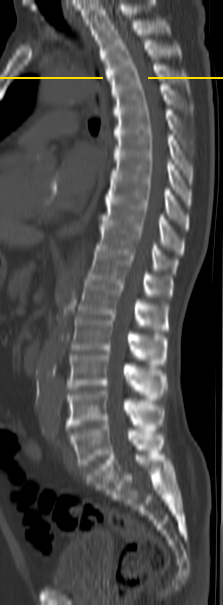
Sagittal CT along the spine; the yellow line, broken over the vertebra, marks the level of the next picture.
The line runs through the body of T4.
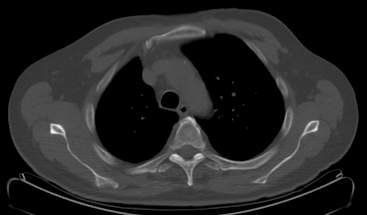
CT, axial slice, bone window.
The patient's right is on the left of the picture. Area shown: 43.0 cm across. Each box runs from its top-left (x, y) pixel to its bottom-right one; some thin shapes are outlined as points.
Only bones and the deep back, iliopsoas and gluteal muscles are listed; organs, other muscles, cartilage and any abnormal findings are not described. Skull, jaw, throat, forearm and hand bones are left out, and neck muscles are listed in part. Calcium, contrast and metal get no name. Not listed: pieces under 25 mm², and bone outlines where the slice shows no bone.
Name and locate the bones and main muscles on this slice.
The T4 vertebra is at (174, 117) to (202, 148) and outline (171, 156) (186, 161) (203, 156) (203, 159) (192, 169) (192, 182) (190, 185) (187, 182) (186, 172) (180, 165) (169, 159). Part of T5 at (158, 164) to (169, 171) and (206, 162) to (218, 169) and (194, 153) to (202, 157) and (171, 154) to (180, 157). The left rib 2 is at (247, 42) to (266, 63). Left rib 3 at (276, 78) to (287, 96). Left rib 4: (282, 109) to (292, 135). The left rib 5 is at outline (270, 150) (274, 152) (269, 158) (253, 168) (225, 168) (208, 155) (242, 162) (258, 158). Right rib 2: (96, 68) to (114, 90). Right rib 3: (86, 106) to (93, 131). Right rib 4: (95, 145) to (114, 164). The right rib 5 is at outline (164, 155) (165, 156) (156, 165) (154, 170) (150, 172) (134, 173) (133, 169). Sternum: (159, 24) to (204, 39). The left scapula is at outline (312, 120) (318, 121) (317, 129) (301, 138) (296, 151) (274, 169) (265, 182) (256, 182) (258, 178) (268, 173) (295, 150) (306, 124). The right scapula is at outline (51, 123) (60, 124) (64, 128) (69, 148) (74, 155) (97, 174) (112, 179) (117, 185) (96, 184) (93, 173) (69, 151) (65, 139) (59, 134) (50, 132). The left paraspinal muscles are at (194, 164) to (219, 182). Right paraspinal muscles at (155, 165) to (184, 183).